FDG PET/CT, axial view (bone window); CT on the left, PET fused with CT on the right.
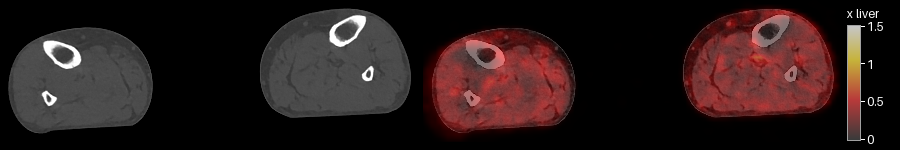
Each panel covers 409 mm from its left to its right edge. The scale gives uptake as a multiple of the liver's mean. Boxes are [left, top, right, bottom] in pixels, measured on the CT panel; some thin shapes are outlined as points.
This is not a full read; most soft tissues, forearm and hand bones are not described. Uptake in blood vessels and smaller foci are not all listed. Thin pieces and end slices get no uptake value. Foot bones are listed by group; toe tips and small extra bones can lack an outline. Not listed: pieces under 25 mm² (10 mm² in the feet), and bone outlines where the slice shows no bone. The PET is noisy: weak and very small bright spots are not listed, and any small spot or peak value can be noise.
The slice passes through the lower legs.
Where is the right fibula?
At [41, 90, 56, 104].
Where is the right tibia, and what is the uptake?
At [43, 39, 80, 69]; mean uptake 0.2 times the liver's.
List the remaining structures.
Left tibia: [329, 13, 366, 46]; mean uptake 0.1 times the liver's
Left fibula: [363, 65, 374, 81]